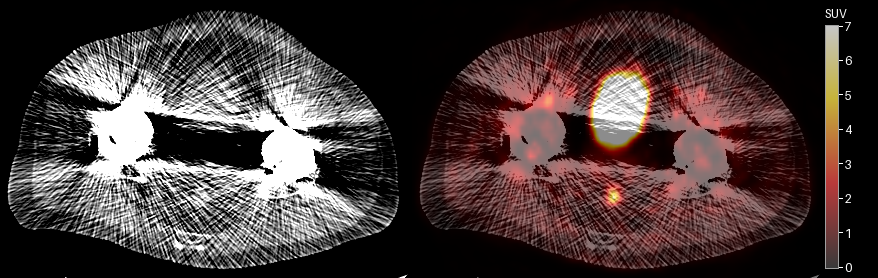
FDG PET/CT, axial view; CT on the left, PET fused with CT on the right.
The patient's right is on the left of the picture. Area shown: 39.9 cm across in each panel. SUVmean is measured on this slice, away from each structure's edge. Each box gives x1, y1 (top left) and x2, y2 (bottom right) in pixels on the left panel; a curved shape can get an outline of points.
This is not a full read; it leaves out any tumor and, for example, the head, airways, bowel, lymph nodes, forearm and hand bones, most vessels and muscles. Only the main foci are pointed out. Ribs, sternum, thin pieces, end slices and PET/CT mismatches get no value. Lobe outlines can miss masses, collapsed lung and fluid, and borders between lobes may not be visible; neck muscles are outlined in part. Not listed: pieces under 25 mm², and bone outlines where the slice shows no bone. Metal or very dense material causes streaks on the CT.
The slice passes through the pelvis.
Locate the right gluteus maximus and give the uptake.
At x1=37 y1=179 x2=159 y2=239; SUVmean about 0.8.
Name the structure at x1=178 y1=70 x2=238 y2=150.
Urinary bladder, peak over SUV 7, where the scale ends.
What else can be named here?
Right hip bone: x1=94 y1=85 x2=162 y2=182; SUVmean about 1.0
Left femur: x1=261 y1=131 x2=314 y2=176; SUVmean about 0.7
Right femur: x1=97 y1=109 x2=153 y2=159; SUVmean about 0.6
Coccyx or lowest sacrum: x1=171 y1=229 x2=207 y2=248; SUVmean about 0.5
Right external iliac or femoral artery: x1=140 y1=72 x2=149 y2=82
Left gluteus maximus: x1=222 y1=209 x2=344 y2=251; SUVmean about 0.8
Left hip bone: x1=250 y1=108 x2=326 y2=199; SUVmean about 0.8
Further areas of uptake in the abdomen or pelvis: x1=197 y1=191 x2=205 y2=201; peak SUV 6.2 in this picture.